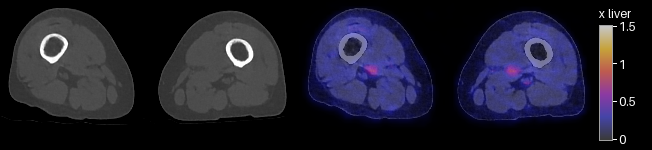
[18F]FDG PET/CT, transverse slice (bone window); CT on the left, PET fused with CT on the right.
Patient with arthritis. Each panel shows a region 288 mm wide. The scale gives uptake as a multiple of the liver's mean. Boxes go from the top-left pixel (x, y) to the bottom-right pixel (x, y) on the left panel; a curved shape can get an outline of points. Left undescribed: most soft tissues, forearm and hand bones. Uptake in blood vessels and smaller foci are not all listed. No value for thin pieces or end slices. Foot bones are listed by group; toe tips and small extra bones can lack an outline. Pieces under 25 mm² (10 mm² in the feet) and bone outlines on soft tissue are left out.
Thigh level.
Left femur (225, 36) to (253, 66): about 0.1 x liver. The right femur is at (39, 32) to (67, 63), about 0.1 x liver.